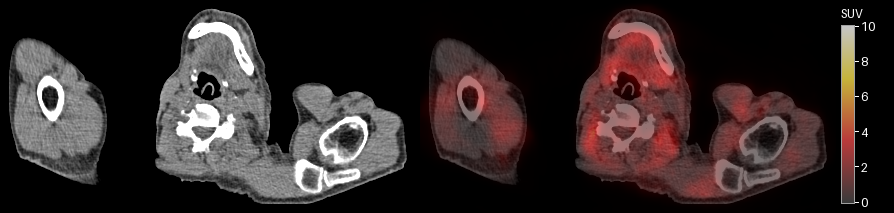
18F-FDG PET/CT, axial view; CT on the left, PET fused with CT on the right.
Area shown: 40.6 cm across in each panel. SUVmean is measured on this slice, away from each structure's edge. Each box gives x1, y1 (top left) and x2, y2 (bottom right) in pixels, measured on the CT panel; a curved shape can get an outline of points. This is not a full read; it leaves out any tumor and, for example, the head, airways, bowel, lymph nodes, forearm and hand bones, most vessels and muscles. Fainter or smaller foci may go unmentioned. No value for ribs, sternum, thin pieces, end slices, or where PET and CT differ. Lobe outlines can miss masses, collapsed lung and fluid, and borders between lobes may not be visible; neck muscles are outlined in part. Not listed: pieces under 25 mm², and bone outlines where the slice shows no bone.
Level of the middle cervical spine.
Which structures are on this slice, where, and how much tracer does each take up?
| Structure | Location | Uptake |
|---|---|---|
| left clavicle | x1=293 y1=159 x2=324 y2=191 | mean SUV 0.5 |
| left humerus | x1=319 y1=116 x2=367 y2=166 | mean SUV 0.3 |
| right humerus | x1=38 y1=76 x2=63 y2=121 | mean SUV 1.2 |
| left scapula | x1=323 y1=166 x2=359 y2=185 | mean SUV 0.3 |
| cervical vertebrae (parts of two levels) | x1=196 y1=104 x2=218 y2=115 and outline 182,110 185,113 193,110 195,117 204,122 213,121 218,115 215,126 193,124 190,127 200,141 209,139 220,125 229,124 227,116 232,131 229,137 216,135 209,143 194,143 190,135 177,134 177,122 186,124 190,120 190,116 182,114 and x1=228 y1=115 x2=233 y2=121 and x1=193 y1=144 x2=209 y2=151 | - |
There is a focus of increased uptake at the level of the middle of the neck, right of the midline, next to the spine (SUV up to 4.2 here), at x1=164 y1=117 x2=178 y2=153. An area of increased uptake lies at the level of the middle of the neck, left of the midline, in front of the spine, covering x1=183 y1=55 x2=253 y2=86; SUV up to 3.7 here. A focus of increased uptake lies at the level of the middle of the neck, far left of the midline, at x1=234 y1=125 x2=256 y2=154; SUV up to 3.7 here. There is a focus of increased uptake at the level of the middle of the neck, over 4 cm in front of the spine (SUV up to 3.6 here), at x1=201 y1=31 x2=238 y2=49. Focal uptake in the left arm or shoulder, at x1=318 y1=106 x2=324 y2=113: SUV up to 2.8 here.